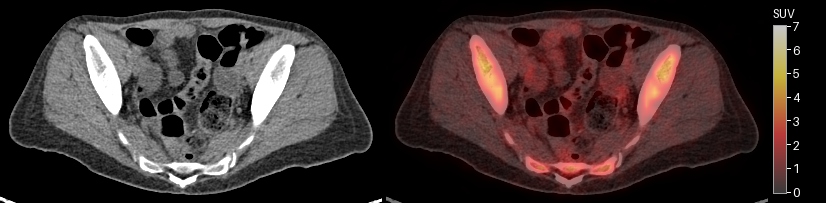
[18F]FDG PET/CT, axial slice; left: CT; right: fused PET/CT.
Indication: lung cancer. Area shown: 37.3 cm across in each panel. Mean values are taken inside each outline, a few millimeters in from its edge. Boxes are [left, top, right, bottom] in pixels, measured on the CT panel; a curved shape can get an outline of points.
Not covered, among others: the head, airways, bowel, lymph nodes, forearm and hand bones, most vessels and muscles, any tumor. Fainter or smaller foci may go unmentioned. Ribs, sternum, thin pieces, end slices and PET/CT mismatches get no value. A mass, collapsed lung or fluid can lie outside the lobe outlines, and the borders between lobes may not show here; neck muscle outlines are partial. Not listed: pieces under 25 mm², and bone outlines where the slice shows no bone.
Pelvic level.
[{"structure": "right iliac artery", "location": "[132, 49, 138, 59]"}, {"structure": "left iliac vein", "location": "[238, 63, 241, 76]"}, {"structure": "right iliac vein", "location": "[132, 60, 141, 76]"}, {"structure": "left gluteus maximus", "location": "outline 319,117 326,117 326,125 314,136 279,146 265,156 244,163 262,141 295,124", "uptake": "mean SUV 0.6"}, {"structure": "right gluteus maximus", "location": "outline 47,106 63,110 103,133 137,161 140,171 56,126 47,117", "uptake": "mean SUV 0.6"}, {"structure": "left gluteus medius", "location": "[269, 50, 332, 129]", "uptake": "mean SUV 0.7"}, {"structure": "right gluteus medius", "location": "outline 59,43 66,47 69,79 106,120 108,129 102,129 80,112 56,108 47,100 45,81 53,50", "uptake": "mean SUV 0.7"}, {"structure": "left gluteus minimus", "location": "outline 301,50 308,52 302,85 289,102 279,105 279,98 289,83 296,57", "uptake": "mean SUV 0.8"}, {"structure": "right gluteus minimus", "location": "outline 72,37 80,43 84,69 100,103 93,102 73,79 69,43", "uptake": "mean SUV 0.7"}, {"structure": "left iliopsoas muscle", "location": "[241, 32, 297, 80]", "uptake": "mean SUV 0.8"}, {"structure": "right iliopsoas muscle", "location": "[85, 26, 132, 76]", "uptake": "mean SUV 0.9"}, {"structure": "left pelvic bone", "location": "[252, 44, 294, 125] and [239, 137, 252, 148]", "uptake": "mean SUV 3.1"}, {"structure": "right pelvic bone", "location": "[84, 35, 120, 114] and [119, 132, 126, 143]", "uptake": "mean SUV 3.3"}, {"structure": "sacrum", "location": "[164, 157, 234, 186] and [139, 157, 161, 171]", "uptake": "mean SUV 2.7"}]